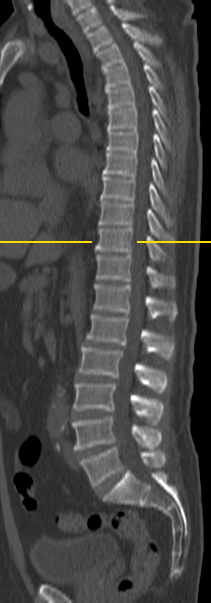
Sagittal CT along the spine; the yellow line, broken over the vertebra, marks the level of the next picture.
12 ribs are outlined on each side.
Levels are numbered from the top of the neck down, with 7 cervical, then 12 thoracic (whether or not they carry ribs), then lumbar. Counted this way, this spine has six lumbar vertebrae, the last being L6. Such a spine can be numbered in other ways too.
The slice is at T11.
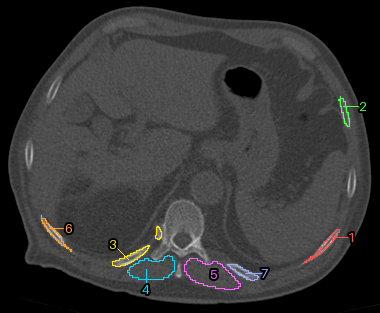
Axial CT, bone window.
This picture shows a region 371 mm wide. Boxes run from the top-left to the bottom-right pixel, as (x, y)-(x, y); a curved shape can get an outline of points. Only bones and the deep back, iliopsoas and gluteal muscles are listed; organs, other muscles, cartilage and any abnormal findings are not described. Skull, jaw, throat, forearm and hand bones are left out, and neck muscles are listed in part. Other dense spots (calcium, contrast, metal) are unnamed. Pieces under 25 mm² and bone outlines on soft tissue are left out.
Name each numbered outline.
1: left 10th rib
2: left 8th rib
3: right 11th rib
4: right deep back muscles
5: left deep back muscles
6: right 10th rib
7: left 11th rib
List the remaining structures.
Part of T10: (175, 264)-(180, 277)
T11 vertebra: (152, 199)-(208, 263)
Left 9th rib: (347, 169)-(355, 197)
Right 8th rib: (47, 75)-(61, 102)
Right 9th rib: (26, 139)-(32, 166)